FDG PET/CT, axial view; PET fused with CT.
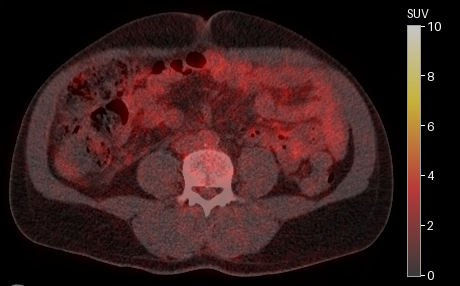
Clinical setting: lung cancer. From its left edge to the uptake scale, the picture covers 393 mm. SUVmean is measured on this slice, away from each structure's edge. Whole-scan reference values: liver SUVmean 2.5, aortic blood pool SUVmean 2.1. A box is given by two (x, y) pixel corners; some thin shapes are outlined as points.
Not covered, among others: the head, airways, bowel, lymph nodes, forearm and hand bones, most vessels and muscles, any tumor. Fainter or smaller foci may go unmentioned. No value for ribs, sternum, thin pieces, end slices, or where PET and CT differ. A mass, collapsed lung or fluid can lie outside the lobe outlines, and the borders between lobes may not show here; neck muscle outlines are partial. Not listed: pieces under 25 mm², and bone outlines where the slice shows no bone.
Abdominal level.
Aorta at (206, 132)-(214, 142). The right common iliac artery is at (198, 131)-(207, 139). Left deep back muscles (212, 205)-(274, 254): SUVmean about 1.0. Right deep back muscles, (135, 206)-(202, 256), SUVmean about 0.9. Left psoas, (238, 148)-(276, 194), SUVmean about 1.2. Right psoas (138, 151)-(179, 193): SUVmean about 1.0. Vertebra (178, 149)-(239, 216): SUVmean about 2.3.